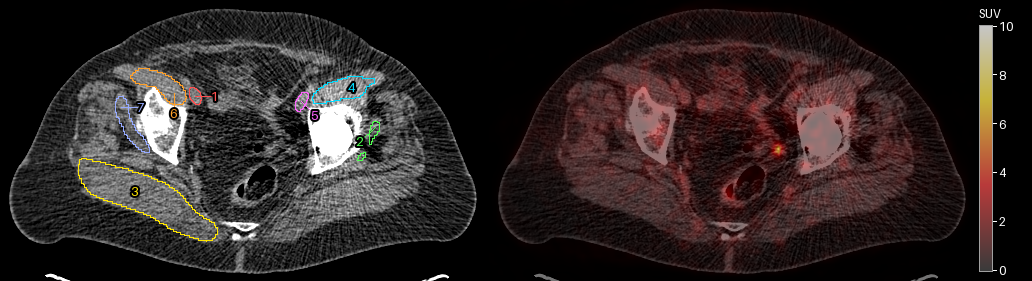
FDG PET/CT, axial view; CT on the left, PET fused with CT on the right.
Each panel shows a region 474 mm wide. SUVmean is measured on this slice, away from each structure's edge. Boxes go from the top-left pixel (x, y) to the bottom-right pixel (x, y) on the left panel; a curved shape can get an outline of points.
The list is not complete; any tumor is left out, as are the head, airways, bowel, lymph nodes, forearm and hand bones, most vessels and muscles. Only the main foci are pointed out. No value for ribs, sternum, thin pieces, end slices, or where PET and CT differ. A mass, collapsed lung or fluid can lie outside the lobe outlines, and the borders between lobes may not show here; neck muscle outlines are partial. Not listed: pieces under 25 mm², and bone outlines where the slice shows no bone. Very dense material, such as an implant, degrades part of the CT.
Pelvic level.
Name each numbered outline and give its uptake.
1: right external iliac vein
2: left gluteus minimus
3: right gluteus maximus, mean SUV 0.8
4: left iliopsoas muscle, mean SUV 1.1
5: left external iliac or femoral vein
6: right iliopsoas muscle, mean SUV 1.1
7: right gluteus minimus, mean SUV 1.0
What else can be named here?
Left external iliac or femoral artery: (307, 82) to (317, 92)
Right external iliac or femoral artery: (181, 78) to (189, 87)
Left gluteus maximus: (272, 168) to (414, 238); mean SUV 0.7
Left gluteus medius: (373, 132) to (409, 169); mean SUV 1.1
Right gluteus medius: (79, 113) to (132, 161); mean SUV 1.0
Left pelvic bone: (307, 102) to (359, 174); mean SUV 1.0
Right pelvic bone: (138, 87) to (186, 164); mean SUV 1.4
Sacrum: (223, 222) to (257, 231) and (233, 233) to (240, 238)